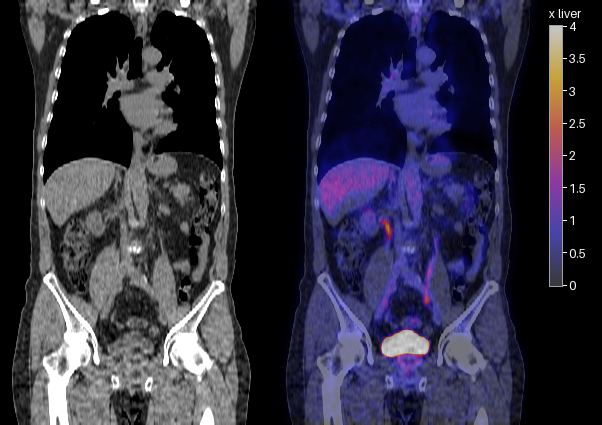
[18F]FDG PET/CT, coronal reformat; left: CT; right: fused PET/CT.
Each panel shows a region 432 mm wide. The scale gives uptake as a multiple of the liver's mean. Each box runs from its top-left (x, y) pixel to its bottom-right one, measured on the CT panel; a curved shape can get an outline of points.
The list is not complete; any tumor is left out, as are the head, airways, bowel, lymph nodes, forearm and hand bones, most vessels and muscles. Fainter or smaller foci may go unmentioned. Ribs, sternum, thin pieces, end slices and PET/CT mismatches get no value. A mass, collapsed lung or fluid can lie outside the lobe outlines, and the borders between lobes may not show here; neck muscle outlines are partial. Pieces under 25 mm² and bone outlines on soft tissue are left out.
The plane lies in the middle of the trunk.
Anatomy and uptake:
- Left adrenal gland: (150, 181) to (162, 196)
- Right adrenal gland: (113, 172) to (120, 190)
- Urinary bladder: (108, 334) to (153, 355); peak above 4 times the liver's mean, the top of the scale
- Right kidney: (86, 212) to (104, 236)
- Liver: (45, 159) to (115, 227); mean uptake on this slice 1.1 times the whole liver's mean
- Left lower lobe: (156, 103) to (221, 168); mean uptake 0.2 times the liver's
- Right lower lobe: (43, 91) to (131, 180); mean uptake 0.3 times the liver's
- Right middle lobe: (72, 87) to (105, 99)
- Left upper lobe: (151, 12) to (216, 108); mean uptake 0.3 times the liver's
- Right upper lobe: (57, 12) to (133, 90); mean uptake 0.2 times the liver's
- Pancreas: (170, 184) to (189, 199); mean uptake 0.6 times the liver's
- Stomach: (147, 153) to (176, 174); mean uptake 0.7 times the liver's
- Myocardium: (157, 116) to (175, 136)
- Left atrium: (122, 94) to (160, 127); mean uptake 0.8 times the liver's
- Aorta: (129, 150) to (148, 221) and (143, 50) to (161, 61); mean uptake 1.0 times the liver's
- Left iliac artery: (141, 275) to (154, 296) and (155, 297) to (162, 315)
- Left iliac vein: (130, 272) to (142, 286) and (159, 312) to (165, 324)
- Right iliac vein: outline (120, 266) (126, 266) (126, 268) (125, 269) (124, 274) (122, 278) (122, 280) (120, 281) (120, 283) (118, 287) (118, 290) (116, 290) (115, 291) (115, 293) (113, 293) (112, 294) (112, 296) (110, 297) (110, 302) (109, 303) (109, 308) (107, 312) (107, 315) (105, 316) (105, 318) (100, 318) (102, 309) (104, 308) (105, 303) (107, 303) (108, 302) (108, 300) (110, 299) (111, 294) (113, 290) (113, 284) (114, 283) (115, 278) (117, 274) (117, 272) (119, 271)
- Inferior vena cava: (120, 222) to (126, 240) and (122, 247) to (131, 261)
- Portal and splenic vein: (163, 181) to (170, 186)
- Pulmonary artery: (110, 81) to (131, 90) and (149, 72) to (167, 83); mean uptake 0.7 times the liver's
- Left gluteus medius: (212, 300) to (230, 346); mean uptake 0.3 times the liver's
- Right gluteus medius: (29, 284) to (51, 358); mean uptake 0.4 times the liver's
- Left gluteus minimus: (200, 300) to (216, 349); mean uptake 0.3 times the liver's
- Right gluteus minimus: (47, 297) to (63, 349); mean uptake 0.4 times the liver's
- Left iliopsoas: outline (160, 256) (163, 256) (168, 262) (177, 306) (191, 306) (208, 287) (203, 299) (173, 327) (169, 327) (165, 312) (160, 308) (154, 290) (154, 266) and (195, 378) to (197, 383); mean uptake 0.3 times the liver's
- Right iliopsoas: outline (106, 247) (115, 247) (115, 252) (117, 253) (115, 277) (106, 302) (96, 312) (92, 324) (88, 324) (80, 315) (78, 309) (74, 308) (69, 300) (66, 299) (63, 291) (71, 294) (72, 297) (78, 297) (79, 300) (85, 300) (86, 303) (89, 302) (91, 299) (91, 272) (98, 256); mean uptake 0.4 times the liver's
- Left ilium and acetabulum: outline (213, 281) (221, 281) (223, 290) (212, 297) (197, 322) (197, 327) (195, 328) (197, 340) (194, 343) (192, 340) (184, 340) (174, 349) (169, 349) (167, 365) (163, 365) (167, 334) (171, 328) (178, 325) (186, 316) (189, 316) (192, 309) (195, 309) (202, 302) (206, 294) (209, 293); mean uptake 0.4 times the liver's
- Left inferior pubic (ischiopubic) ramus: (145, 378) to (151, 390)
- Right ilium and acetabulum: outline (49, 272) (55, 275) (56, 283) (65, 299) (68, 300) (70, 305) (78, 312) (80, 318) (87, 322) (93, 331) (99, 359) (97, 365) (94, 361) (94, 353) (90, 349) (87, 349) (82, 343) (67, 343) (64, 340) (67, 325) (59, 300) (56, 299) (53, 291) (43, 280); mean uptake 0.5 times the liver's
- Right inferior pubic (ischiopubic) ramus: (111, 375) to (118, 386)
- Left clavicle: (181, 0) to (189, 5)
- Right clavicle: (91, 0) to (98, 2)
- Left femur: (170, 341) to (211, 380) and (200, 406) to (213, 424); mean uptake 0.1 times the liver's
- Right femur: (43, 337) to (90, 424); mean uptake 0.3 times the liver's
- Vertebrae (parts of two levels): (132, 0) to (148, 8) and (130, 244) to (138, 252)
- Right ribs: (98, 6) to (107, 15) and (76, 19) to (83, 24) and (64, 31) to (69, 36) and (59, 47) to (64, 55) and (56, 69) to (59, 77) and (52, 91) to (56, 102) and (48, 112) to (52, 121) and (42, 134) to (46, 149) and (40, 166) to (42, 174) and (41, 200) to (44, 205)
- Left ribs: (176, 6) to (185, 15) and (197, 22) to (204, 27) and (207, 34) to (212, 43) and (211, 53) to (216, 61) and (215, 75) to (219, 86) and (215, 97) to (219, 108) and (216, 119) to (221, 127) and (220, 141) to (223, 152) and (221, 169) to (224, 180) and (222, 206) to (224, 215)
Further areas of uptake in the abdomen or pelvis: (109, 222) to (116, 236) and (151, 297) to (153, 302); brightest of these: peak uptake 3.3 times the liver's mean.